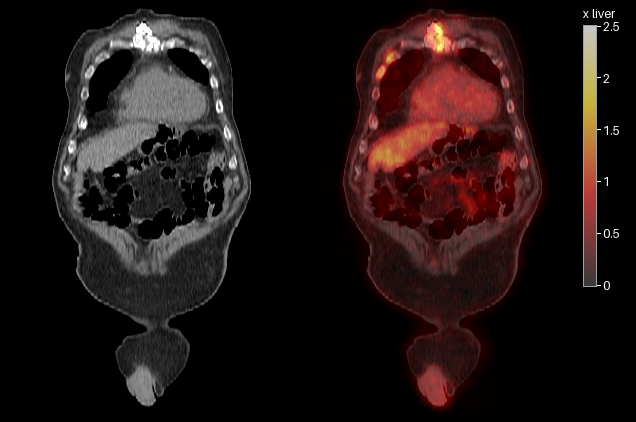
FDG PET/CT, coronal reformat; left: CT; right: fused PET/CT.
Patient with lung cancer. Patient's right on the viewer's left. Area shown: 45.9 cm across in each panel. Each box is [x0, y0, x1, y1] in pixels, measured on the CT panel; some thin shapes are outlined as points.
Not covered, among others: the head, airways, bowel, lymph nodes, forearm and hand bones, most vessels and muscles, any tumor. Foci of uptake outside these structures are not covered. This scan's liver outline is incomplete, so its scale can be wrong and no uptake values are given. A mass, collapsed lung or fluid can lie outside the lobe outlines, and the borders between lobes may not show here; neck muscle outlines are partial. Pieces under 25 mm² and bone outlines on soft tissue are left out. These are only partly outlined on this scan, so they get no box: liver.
The plane lies in the front part of the trunk.
The right middle lobe is at [87, 78, 119, 108]. Left upper lobe at [170, 50, 207, 83]. Right upper lobe: [90, 53, 131, 90]. Stomach at [137, 125, 186, 155]. The myocardium is at [160, 78, 205, 121]. Left ventricle: [169, 84, 200, 115]. The right ventricle is at [122, 66, 171, 121]. Sternum at [133, 25, 159, 52]. Right ribs at [86, 69, 90, 77] and [81, 91, 85, 96] and [78, 116, 80, 121]. The left ribs are at [189, 47, 199, 55] and [203, 59, 209, 68] and [211, 78, 216, 87] and [217, 100, 222, 112] and [224, 128, 230, 140].